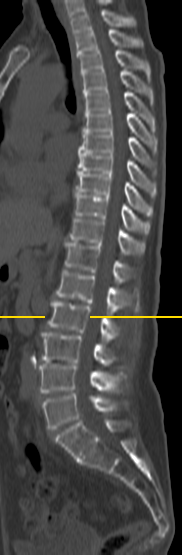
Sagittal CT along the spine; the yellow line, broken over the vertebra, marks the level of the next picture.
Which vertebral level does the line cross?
The slice is at L2.
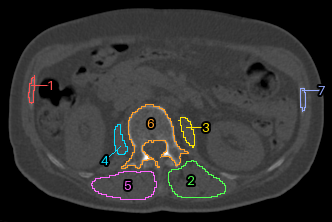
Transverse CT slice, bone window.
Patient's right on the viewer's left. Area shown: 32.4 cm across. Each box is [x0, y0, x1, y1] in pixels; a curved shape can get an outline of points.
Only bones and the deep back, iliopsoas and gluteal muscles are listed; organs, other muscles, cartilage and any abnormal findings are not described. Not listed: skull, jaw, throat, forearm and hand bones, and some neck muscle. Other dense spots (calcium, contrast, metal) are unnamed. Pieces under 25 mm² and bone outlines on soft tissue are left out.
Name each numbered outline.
1: right rib 10
2: left paraspinal muscles
3: left psoas muscle
4: right psoas muscle
5: right paraspinal muscles
6: L2
7: left rib 10
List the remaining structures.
Part of L1: [166, 160, 173, 165]
Left rib 11: [268, 157, 284, 170]
Left rib 12: [221, 172, 236, 177]
Right rib 11: [48, 154, 62, 167]
Right rib 12: [78, 172, 91, 176]